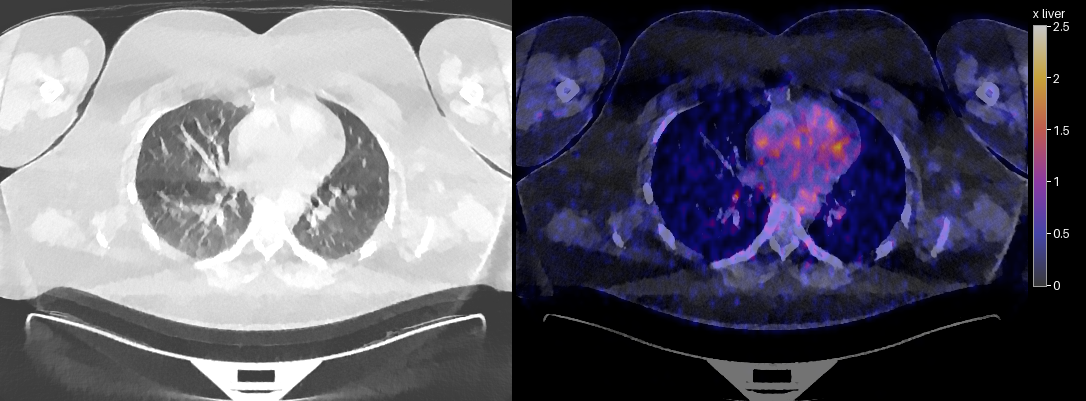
PET/CT with FDG, axial view (lung window); CT on the left, PET fused with CT on the right.
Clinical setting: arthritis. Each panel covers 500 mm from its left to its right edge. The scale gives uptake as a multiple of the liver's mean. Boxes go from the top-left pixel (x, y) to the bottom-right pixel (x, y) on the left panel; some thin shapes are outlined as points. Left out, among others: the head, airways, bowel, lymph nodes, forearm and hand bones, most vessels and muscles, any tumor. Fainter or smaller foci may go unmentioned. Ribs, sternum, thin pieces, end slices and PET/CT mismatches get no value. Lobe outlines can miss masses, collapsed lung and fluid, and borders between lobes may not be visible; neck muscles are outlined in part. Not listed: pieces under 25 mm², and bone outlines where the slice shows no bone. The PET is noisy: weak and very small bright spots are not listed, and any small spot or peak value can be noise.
Chest.
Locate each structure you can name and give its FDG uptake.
| Structure | Location | Uptake |
|---|---|---|
| lower lobe of the left lung | (293, 209) to (366, 259) | about 0.3 x liver |
| lower lobe of the right lung | (135, 177) to (252, 259) | about 0.4 x liver |
| middle lobe of the right lung | (135, 97) to (246, 187) | about 0.3 x liver |
| upper lobe of the left lung | (318, 99) to (389, 239) | about 0.3 x liver |
| heart muscle | (306, 137) to (333, 157) | up to 2.0 x liver |
| left atrium | (248, 160) to (307, 189) | about 0.7 x liver |
| right atrium | (235, 110) to (265, 154) | about 0.8 x liver |
| right ventricle | (269, 100) to (325, 140) | about 0.8 x liver |
| aorta | (260, 129) to (291, 155) and (278, 189) to (303, 213) | about 1.0 x liver |
| left paraspinal muscles | (272, 254) to (308, 279) | about 0.3 x liver |
| right paraspinal muscles | (223, 252) to (262, 277) | about 0.3 x liver |
| left humerus | (461, 80) to (483, 104) | about 0.4 x liver |
| right humerus | (40, 79) to (62, 101) | about 0.4 x liver |
| left scapula | (416, 218) to (433, 256) | - |
| right scapula | (98, 234) to (106, 245) | - |
| vertebrae (parts of two levels) | (253, 237) to (263, 247) and (270, 237) to (281, 248) and (259, 248) to (274, 260) | - |
| right ribs | (138, 112) to (160, 140) and (127, 183) to (136, 202) and (143, 224) to (157, 248) and outline (249, 226) (252, 231) (251, 238) (231, 259) (203, 268) (195, 266) (198, 261) (214, 258) (230, 250) | - |
| left ribs | (377, 135) to (393, 166) and (386, 204) to (394, 225) and outline (287, 231) (301, 247) (324, 260) (325, 266) (317, 265) (297, 255) (284, 239) and (360, 241) to (374, 259) | - |